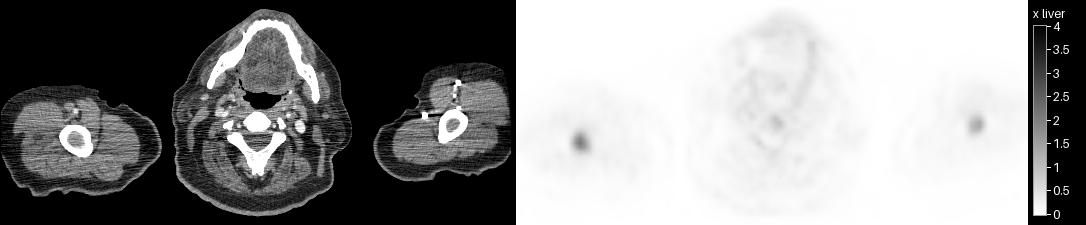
FDG PET/CT, axial slice; CT on the left, PET in inverted gray scale on the right.
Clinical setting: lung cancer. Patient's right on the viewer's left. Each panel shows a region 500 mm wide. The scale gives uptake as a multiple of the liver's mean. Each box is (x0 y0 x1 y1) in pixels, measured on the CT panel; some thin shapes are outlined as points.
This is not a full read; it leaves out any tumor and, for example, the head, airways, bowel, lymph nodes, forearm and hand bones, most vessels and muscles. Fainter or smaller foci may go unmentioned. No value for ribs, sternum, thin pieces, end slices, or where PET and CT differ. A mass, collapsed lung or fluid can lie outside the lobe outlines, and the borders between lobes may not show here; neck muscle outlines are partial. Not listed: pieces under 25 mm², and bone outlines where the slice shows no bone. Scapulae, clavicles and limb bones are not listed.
Level of the upper cervical spine.
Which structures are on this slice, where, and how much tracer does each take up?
Cervical vertebra: (244 111 268 130) and (278 119 285 127) and (223 120 231 129) and outline 238,134 243,143 257,153 271,143 274,134 285,136 263,165 262,175 252,173 246,156 229,141; about 0.6 x liver
There is a focus of increased uptake in the right arm or shoulder (up to 2.1 x liver), at (59 135 69 149).